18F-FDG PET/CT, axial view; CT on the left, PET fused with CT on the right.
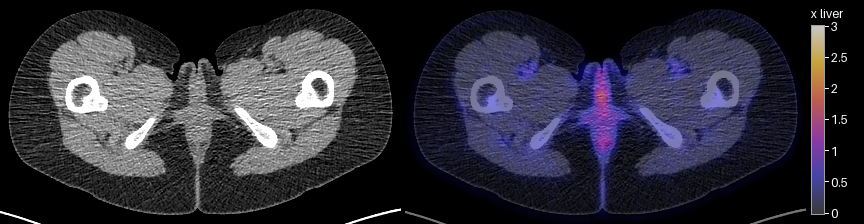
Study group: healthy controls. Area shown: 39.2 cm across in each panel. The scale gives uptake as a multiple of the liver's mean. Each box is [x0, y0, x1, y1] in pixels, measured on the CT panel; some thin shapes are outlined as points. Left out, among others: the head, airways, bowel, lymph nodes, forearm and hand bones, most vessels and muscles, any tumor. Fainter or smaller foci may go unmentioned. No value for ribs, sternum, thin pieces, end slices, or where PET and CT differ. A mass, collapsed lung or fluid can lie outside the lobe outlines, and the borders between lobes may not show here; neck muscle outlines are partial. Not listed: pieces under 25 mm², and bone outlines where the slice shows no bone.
The slice passes through the pelvis.
On this slice:
Left gluteus maximus: [235, 117, 337, 175]; mean uptake 0.2 times the liver's
Right gluteus maximus: [61, 119, 162, 175]; mean uptake 0.3 times the liver's
Left inferior pubic (ischiopubic) ramus and ischium: outline 234,105 274,131 277,139 274,147 263,146 251,128 237,115; mean uptake 0.5 times the liver's
Right inferior pubic (ischiopubic) ramus and ischium: outline 149,117 154,117 154,121 144,138 133,149 128,149 125,146 126,137 142,127
Left femur: [295, 70, 333, 108]; mean uptake 0.3 times the liver's
Right femur: [65, 75, 107, 113]; mean uptake 0.3 times the liver's